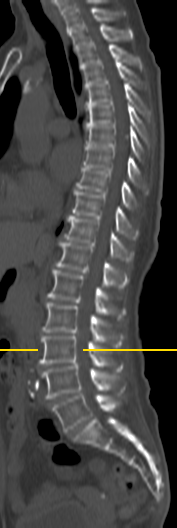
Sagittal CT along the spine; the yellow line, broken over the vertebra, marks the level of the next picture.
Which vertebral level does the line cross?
The slice is at L3.
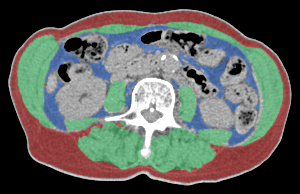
Axial CT, soft-tissue window, with three tissues tinted.
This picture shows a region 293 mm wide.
Body composition at L3:
Blue: visceral fat, 39 cm²
Red: subcutaneous fat, 85 cm²
Green: skeletal muscle, 106 cm²